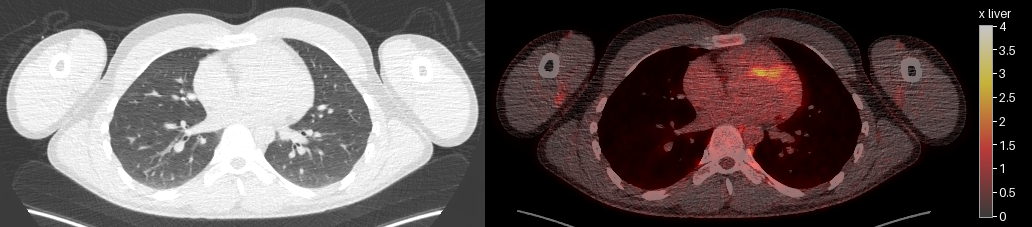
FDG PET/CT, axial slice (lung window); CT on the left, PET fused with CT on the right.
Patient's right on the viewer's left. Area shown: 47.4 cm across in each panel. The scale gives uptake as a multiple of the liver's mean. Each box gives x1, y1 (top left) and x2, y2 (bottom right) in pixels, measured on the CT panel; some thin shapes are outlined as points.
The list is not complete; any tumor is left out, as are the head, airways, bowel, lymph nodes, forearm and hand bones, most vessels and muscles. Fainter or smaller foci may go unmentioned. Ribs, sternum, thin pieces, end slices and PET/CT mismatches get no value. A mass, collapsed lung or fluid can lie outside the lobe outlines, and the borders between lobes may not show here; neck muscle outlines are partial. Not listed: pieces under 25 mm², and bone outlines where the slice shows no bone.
Chest.
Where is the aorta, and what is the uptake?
At x1=252 y1=124 x2=273 y2=144 and x1=237 y1=78 x2=251 y2=92; mean uptake 0.8 times the liver's.
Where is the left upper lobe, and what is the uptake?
At x1=281 y1=39 x2=369 y2=133; mean uptake 0.2 times the liver's.
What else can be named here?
Right atrium: x1=194 y1=58 x2=233 y2=104; mean uptake 0.8 times the liver's
Sternum: x1=223 y1=34 x2=254 y2=46
Left deep back muscles: x1=244 y1=176 x2=286 y2=205; mean uptake 0.2 times the liver's
Left ventricle: x1=258 y1=74 x2=303 y2=107; mean uptake 1.0 times the liver's
Right ventricle: x1=231 y1=45 x2=289 y2=70; mean uptake 0.8 times the liver's
Right upper lobe: x1=171 y1=48 x2=216 y2=58
Right deep back muscles: x1=190 y1=176 x2=235 y2=205; mean uptake 0.3 times the liver's
Right middle lobe: x1=112 y1=53 x2=204 y2=118; mean uptake 0.2 times the liver's
Vertebrae (parts of two levels): x1=204 y1=126 x2=270 y2=184 and x1=238 y1=179 x2=243 y2=191; mean uptake 0.8 times the liver's
Left ribs: x1=320 y1=46 x2=345 y2=69 and x1=364 y1=94 x2=372 y2=108 and x1=374 y1=122 x2=379 y2=133 and x1=365 y1=145 x2=372 y2=160 and outline 257,150 279,176 295,186 312,192 312,195 296,194 281,184 277,178 273,179 256,160 and x1=341 y1=172 x2=354 y2=187
Myocardium: outline 285,62 306,68 314,83 311,105 300,114 291,114 287,108 301,99 304,93 302,78 295,73 280,77 264,74 265,69; mean uptake 1.8 times the liver's
Left lower lobe: x1=263 y1=122 x2=366 y2=189; mean uptake 0.3 times the liver's
Right humerus: x1=49 y1=53 x2=70 y2=78; mean uptake 0.1 times the liver's
Left atrium: x1=214 y1=92 x2=286 y2=122; mean uptake 0.8 times the liver's
Right lower lobe: x1=108 y1=113 x2=222 y2=189; mean uptake 0.3 times the liver's
Right ribs: x1=138 y1=52 x2=164 y2=73 and x1=108 y1=98 x2=116 y2=110 and x1=100 y1=123 x2=107 y2=132 and x1=104 y1=142 x2=110 y2=157 and x1=211 y1=150 x2=220 y2=165 and x1=119 y1=169 x2=132 y2=187 and x1=154 y1=192 x2=177 y2=199
Left humerus: x1=411 y1=58 x2=432 y2=82; mean uptake 0.1 times the liver's